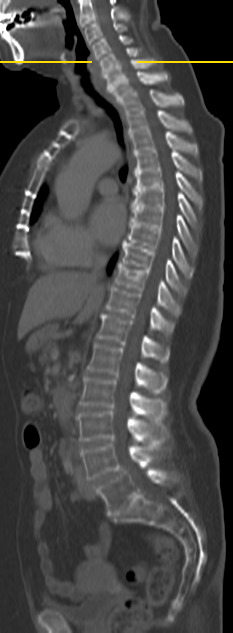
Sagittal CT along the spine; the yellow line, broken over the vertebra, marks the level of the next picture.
Level: C5.
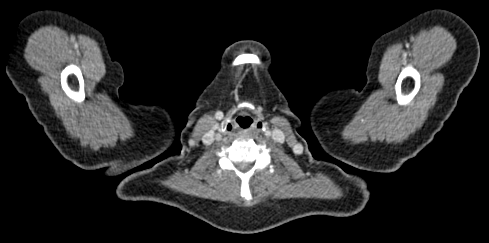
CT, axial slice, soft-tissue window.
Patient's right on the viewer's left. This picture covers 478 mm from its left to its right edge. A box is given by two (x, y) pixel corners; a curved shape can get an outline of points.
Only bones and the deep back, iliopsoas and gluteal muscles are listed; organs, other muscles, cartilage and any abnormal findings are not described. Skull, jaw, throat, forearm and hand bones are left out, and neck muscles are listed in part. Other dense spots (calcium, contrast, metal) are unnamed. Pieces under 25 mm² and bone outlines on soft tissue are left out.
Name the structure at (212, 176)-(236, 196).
Right deep back muscles (part).
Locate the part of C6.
Outline (261, 154) (267, 154) (268, 162) (263, 167) (255, 167) (248, 177) (247, 185) (250, 198) (246, 198) (241, 195) (243, 180) (237, 171) (241, 174) (248, 173) and (220, 159)-(230, 164).
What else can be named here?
Right humerus: (61, 64)-(84, 102)
Left deep back muscles (part): (252, 173)-(276, 195)
C5 vertebra: (218, 140)-(268, 159) and (220, 162)-(233, 168)
Left humerus: (395, 66)-(419, 105)